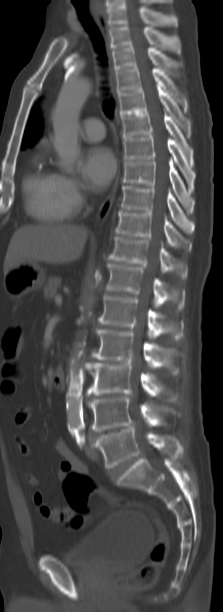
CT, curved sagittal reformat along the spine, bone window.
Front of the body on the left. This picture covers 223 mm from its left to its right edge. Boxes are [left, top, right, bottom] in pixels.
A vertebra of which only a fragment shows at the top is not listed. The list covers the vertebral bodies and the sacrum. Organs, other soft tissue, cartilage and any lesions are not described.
T1: [110, 6, 125, 23]. The T2 vertebra is at [110, 27, 130, 45]. The T3 vertebra is at [112, 48, 134, 67]. T4: [115, 69, 141, 89]. T5 at [118, 92, 145, 113]. T6: [123, 114, 151, 134]. T7: [124, 138, 154, 158]. The T8 vertebra is at [125, 162, 155, 185]. T9 at [123, 187, 153, 209]. T10 at [117, 213, 151, 236]. The T11 vertebra is at [112, 240, 147, 263]. T12 at [109, 267, 142, 293]. L1 at [103, 297, 136, 326]. L2: [98, 330, 131, 359]. L3: [89, 363, 130, 392]. L4 at [92, 398, 129, 429]. L5: [97, 429, 137, 464]. Sacrum and coccyx: [117, 456, 197, 599].